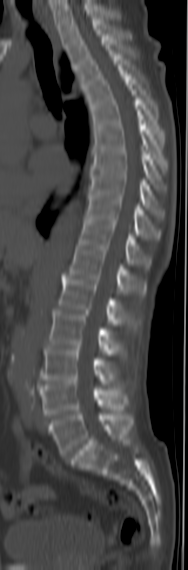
Sagittal CT following the curve of the spine, bone window.
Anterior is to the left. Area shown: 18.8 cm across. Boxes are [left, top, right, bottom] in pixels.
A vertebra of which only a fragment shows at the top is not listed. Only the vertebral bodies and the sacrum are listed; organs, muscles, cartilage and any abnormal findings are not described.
Vertebral bodies, top to bottom:
T1: [53, 8, 72, 24]
T2: [59, 25, 78, 44]
T3: [68, 45, 88, 65]
T4: [78, 65, 100, 84]
T5: [85, 83, 111, 106]
T6: [93, 105, 120, 124]
T7: [94, 128, 125, 149]
T8: [94, 155, 126, 174]
T9: [90, 175, 126, 195]
T10: [87, 200, 120, 219]
T11: [80, 224, 113, 249]
T12: [70, 250, 104, 279]
L1: [61, 280, 95, 309]
L2: [51, 313, 85, 344]
L3: [41, 350, 78, 379]
L4: [40, 380, 78, 414]
L5: [51, 415, 87, 450]
Sacrum and coccyx: [70, 440, 160, 544]